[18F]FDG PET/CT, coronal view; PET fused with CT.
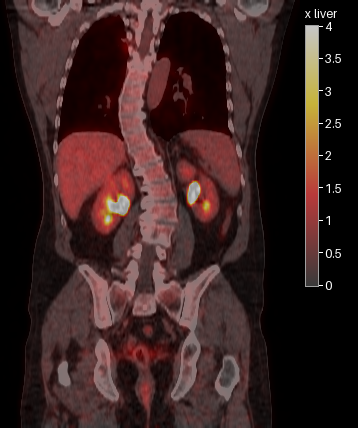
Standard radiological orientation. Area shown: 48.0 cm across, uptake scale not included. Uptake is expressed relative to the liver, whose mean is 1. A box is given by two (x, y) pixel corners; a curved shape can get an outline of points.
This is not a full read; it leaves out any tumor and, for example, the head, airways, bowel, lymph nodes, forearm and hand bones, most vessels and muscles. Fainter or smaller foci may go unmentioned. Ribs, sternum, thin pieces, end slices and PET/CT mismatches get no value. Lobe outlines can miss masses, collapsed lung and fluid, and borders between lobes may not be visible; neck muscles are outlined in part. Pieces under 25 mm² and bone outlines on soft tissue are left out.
The plane lies in the back part of the trunk.
Outlined structures:
Left adrenal gland: (173, 147)-(178, 149)
Right adrenal gland: (123, 156)-(128, 165)
Left kidney: (191, 172)-(219, 221) and (176, 159)-(196, 180); mean uptake 1.1 times the liver's
Right kidney: (91, 169)-(134, 233); mean uptake 1.5 times the liver's
Liver: (56, 131)-(124, 218); here 1.1 times the whole liver's mean
Left lower lobe: (150, 56)-(229, 140) and (158, 47)-(167, 58); mean uptake 0.3 times the liver's
Right lower lobe: (59, 59)-(125, 140); mean uptake 0.3 times the liver's
Left upper lobe: (161, 12)-(224, 93); mean uptake 0.2 times the liver's
Right upper lobe: (73, 19)-(127, 61); mean uptake 0.3 times the liver's
Spleen: (180, 131)-(239, 196); mean uptake 0.7 times the liver's
Aorta: (148, 56)-(170, 108); mean uptake 0.7 times the liver's
Pulmonary artery: (184, 75)-(190, 83)
Right deep back muscles: (130, 0)-(139, 5)
Left gluteus maximus: (244, 344)-(246, 349)
Right gluteus maximus: (43, 325)-(54, 368); mean uptake 0.2 times the liver's
Left gluteus medius: (203, 275)-(246, 355); mean uptake 0.2 times the liver's
Right gluteus medius: (48, 272)-(90, 343); mean uptake 0.3 times the liver's
Left gluteus minimus: (205, 337)-(211, 346)
Left psoas: (173, 206)-(192, 265); mean uptake 0.2 times the liver's
Right psoas: (114, 203)-(137, 252); mean uptake 0.3 times the liver's
Left ilium and ischium: outline (211, 266) (218, 266) (219, 271) (209, 281) (199, 297) (196, 324) (193, 331) (199, 344) (194, 380) (189, 390) (180, 399) (172, 399) (173, 387) (176, 386) (180, 374) (181, 350) (190, 333) (190, 328) (186, 324) (180, 324) (184, 308) (185, 287) (189, 281) (196, 281); mean uptake 0.3 times the liver's
Right ilium: (78, 266)-(110, 327); mean uptake 0.6 times the liver's
Right hip bone: (94, 341)-(118, 402); mean uptake 0.4 times the liver's
Sacrum: (132, 281)-(183, 321) and (107, 281)-(134, 321); mean uptake 0.5 times the liver's
Left clavicle: (205, 0)-(208, 2)
Right clavicle: (89, 0)-(93, 2)
Left femur: (215, 356)-(238, 399); mean uptake 0.1 times the liver's
Right femur: (58, 362)-(69, 386)
Left humerus: (237, 0)-(267, 15); mean uptake 0.1 times the liver's
Right humerus: (31, 0)-(60, 15); mean uptake 0.2 times the liver's
Left scapula: (234, 6)-(246, 21) and (217, 0)-(225, 5)
Right scapula: (48, 0)-(81, 24); mean uptake 0.4 times the liver's
Vertebrae (parts of 17 levels): (141, 0)-(160, 8) and (126, 3)-(146, 21) and (152, 9)-(167, 21) and (130, 19)-(142, 33) and (153, 22)-(158, 33) and (135, 34)-(140, 46) and (149, 41)-(153, 52) and (131, 53)-(150, 71) and (125, 69)-(147, 86) and (120, 84)-(142, 102) and (119, 100)-(142, 115) and (119, 116)-(142, 133) and (124, 128)-(150, 152) and (132, 144)-(159, 168) and (138, 162)-(167, 183) and (143, 181)-(173, 202) and (140, 203)-(176, 221) and (140, 222)-(172, 246) and (127, 244)-(141, 255) and (156, 247)-(165, 258) and (111, 259)-(137, 280) and (153, 262)-(175, 280); mean uptake 0.7 times the liver's
Right ribs: outline (114, 3) (120, 3) (121, 8) (114, 8) (113, 11) (105, 11) (104, 15) (99, 15) (98, 18) (98, 12) (101, 12) (102, 9) (105, 8) (105, 6) (113, 6) and (123, 16)-(129, 24) and (80, 22)-(88, 30) and (127, 31)-(131, 40) and (72, 41)-(77, 49) and (129, 47)-(133, 55) and (66, 59)-(71, 68) and (127, 62)-(129, 68) and (61, 78)-(65, 86) and (57, 97)-(61, 108) and (56, 116)-(59, 127) and (53, 141)-(56, 152) and (54, 175)-(57, 183) and (61, 216)-(65, 224)
Left ribs: (170, 6)-(177, 11) and (200, 12)-(210, 21) and (160, 25)-(164, 30) and (217, 28)-(223, 36) and (155, 37)-(159, 46) and (223, 44)-(228, 52) and (152, 53)-(155, 58) and (226, 62)-(230, 71) and (226, 81)-(230, 90) and (227, 100)-(232, 111) and (228, 119)-(233, 130) and (236, 147)-(241, 155) and (241, 175)-(243, 183) and (237, 206)-(241, 215)
Increased uptake in or close to the left kidney lies at (187, 181)-(199, 205) and (203, 200)-(209, 211); brightest of these: peak over 4 x liver, where the scale ends. On PET there is increased uptake at (102, 194)-(129, 224), in or next to the right kidney (peak over 4 x liver, where the scale ends).